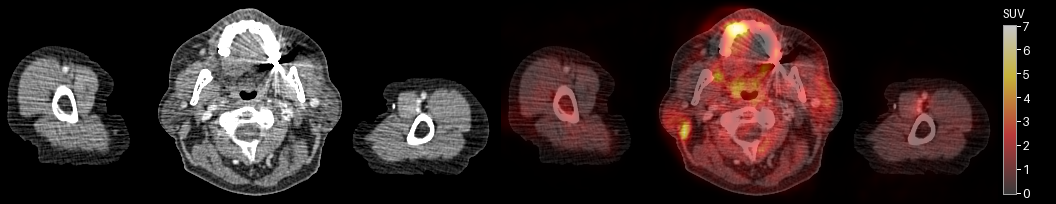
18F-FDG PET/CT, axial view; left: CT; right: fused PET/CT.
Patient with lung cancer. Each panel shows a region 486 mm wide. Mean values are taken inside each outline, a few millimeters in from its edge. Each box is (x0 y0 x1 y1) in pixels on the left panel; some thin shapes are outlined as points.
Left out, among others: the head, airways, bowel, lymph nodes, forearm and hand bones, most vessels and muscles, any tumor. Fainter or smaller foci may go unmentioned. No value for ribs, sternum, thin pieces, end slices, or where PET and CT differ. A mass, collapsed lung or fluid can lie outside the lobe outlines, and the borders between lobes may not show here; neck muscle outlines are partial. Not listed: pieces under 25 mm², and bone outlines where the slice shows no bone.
Level of the upper cervical spine.
[{"structure": "left humerus", "location": "(407 114 433 145)", "uptake": "mean SUV 0.7"}, {"structure": "right humerus", "location": "(52 85 77 123)", "uptake": "mean SUV 1.6"}, {"structure": "cervical vertebrae (parts of two levels)", "location": "(225 107 261 133) and (260 109 273 126) and (220 112 231 126) and (283 115 288 119) and (235 140 256 160)"}]
A focus of increased uptake lies at the level of the upper neck, over 4 cm in front of the spine, at (221 19 249 64); SUV up to 6.6 here. A focus of increased uptake lies at the level of the upper neck, far right of the midline, at (166 115 189 142); SUV up to 5.8 here. An area of increased uptake lies at the level of the upper neck, near the midline, in front of the spine, covering (210 47 278 108); SUV up to 4.9 here. There is a focus of increased uptake at the level of the upper neck, left of the midline, next to the spine (SUV up to 3.2 here), at (255 136 269 154). A focus of increased uptake lies at the level of the upper neck, over 4 cm in front of the spine, near the midline, at (254 19 265 28); SUV up to 3.1 here. There is a focus of increased uptake at the level of the upper neck, far left of the midline (SUV up to 3.1 here), at (315 78 330 108).